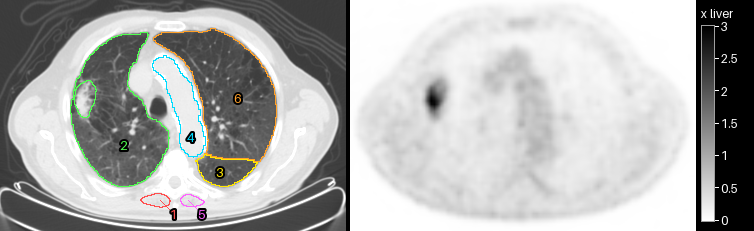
[18F]FDG PET/CT, transverse slice (lung window); left: CT; right: PET, darker meaning more uptake.
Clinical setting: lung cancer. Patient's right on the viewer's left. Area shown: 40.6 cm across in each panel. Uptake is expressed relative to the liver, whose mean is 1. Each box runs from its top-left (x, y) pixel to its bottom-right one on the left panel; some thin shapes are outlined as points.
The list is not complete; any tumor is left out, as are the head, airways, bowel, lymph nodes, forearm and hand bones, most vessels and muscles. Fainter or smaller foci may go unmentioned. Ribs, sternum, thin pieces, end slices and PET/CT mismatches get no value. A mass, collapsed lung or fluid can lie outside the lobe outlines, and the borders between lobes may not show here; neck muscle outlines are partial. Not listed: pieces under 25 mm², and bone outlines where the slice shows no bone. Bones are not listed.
Thoracic level.
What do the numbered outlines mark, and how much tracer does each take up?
1: right deep back muscles, mean uptake 0.4 times the liver's
2: right upper lobe, mean uptake 0.3 times the liver's
3: left lower lobe, mean uptake 0.3 times the liver's
4: aorta, mean uptake 0.7 times the liver's
5: left deep back muscles
6: left upper lobe, mean uptake 0.2 times the liver's
There is a focus of increased uptake in the right lung field, in or next to the right upper lobe (peak above 3 times the liver's mean, the top of the scale), at (76, 85) to (92, 114).